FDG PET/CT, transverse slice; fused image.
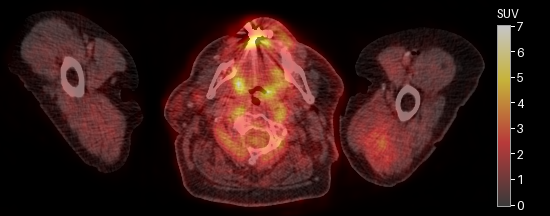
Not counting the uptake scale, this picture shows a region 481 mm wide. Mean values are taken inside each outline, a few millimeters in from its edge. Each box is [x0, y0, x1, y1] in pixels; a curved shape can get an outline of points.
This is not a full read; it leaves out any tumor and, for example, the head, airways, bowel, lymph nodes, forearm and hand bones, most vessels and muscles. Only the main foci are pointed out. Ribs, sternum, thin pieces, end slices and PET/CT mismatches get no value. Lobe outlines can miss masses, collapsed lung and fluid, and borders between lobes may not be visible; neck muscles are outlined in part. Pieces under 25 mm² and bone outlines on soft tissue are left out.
Level of the upper cervical spine.
Outlined structures:
Left humerus: [396, 84, 419, 120]; mean SUV 0.6
Right humerus: [61, 55, 83, 96]; mean SUV 0.8
Cervical vertebra: [236, 113, 286, 163]; mean SUV 2.6
A focus of increased uptake lies at the level of the upper neck, right of the midline, in front of the spine, at [231, 67, 250, 94]; SUV up to 6.6 here. Focal uptake at the level of the upper neck, over 4 cm in front of the spine, near the midline, at [242, 30, 271, 48]: SUV up to 6.0 here. There is a focus of increased uptake at the level of the upper neck, left of the midline, in front of the spine (SUV up to 6.0 here), at [258, 68, 287, 121]. A focus of increased uptake lies at the level of the upper neck, right of the midline, next to the spine, at [230, 105, 245, 118]; SUV up to 4.6 here. Focal uptake at the level of the upper neck, left of the midline, next to the spine, at [277, 140, 283, 147]: SUV up to 3.9 here. Focal uptake at the level of the upper neck, over 4 cm in front of the spine, left of the midline, at [280, 33, 289, 45]: SUV up to 3.8 here. Uptake next to a vertebra can come from degenerative change or muscle, though infection, inflammation or a tumor can look alike.